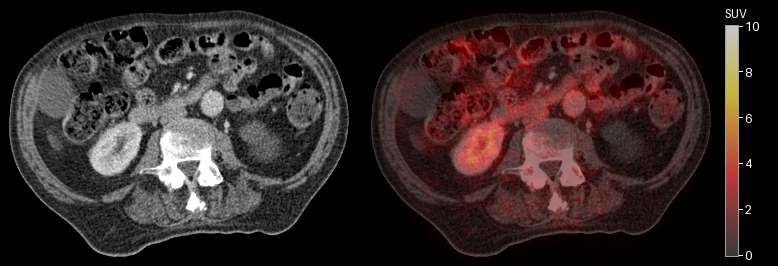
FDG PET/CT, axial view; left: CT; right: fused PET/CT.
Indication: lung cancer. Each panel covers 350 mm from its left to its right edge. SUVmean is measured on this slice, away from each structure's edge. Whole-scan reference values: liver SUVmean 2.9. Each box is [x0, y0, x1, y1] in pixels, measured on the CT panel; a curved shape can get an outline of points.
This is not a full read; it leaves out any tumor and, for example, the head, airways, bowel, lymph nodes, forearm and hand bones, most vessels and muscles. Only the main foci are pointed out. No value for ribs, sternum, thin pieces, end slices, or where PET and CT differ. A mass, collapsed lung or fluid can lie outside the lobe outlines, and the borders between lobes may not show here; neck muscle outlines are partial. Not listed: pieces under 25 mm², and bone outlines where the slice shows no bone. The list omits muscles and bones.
Abdomen.
The gallbladder is at [41, 81, 66, 114]. The right kidney is at [90, 122, 141, 175], mean SUV 3.5, above the liver. Aorta, [201, 90, 223, 115], mean SUV 2.1, below the liver. IVC at [161, 109, 184, 123].
On PET there is increased uptake at [105, 153, 113, 161], [115, 149, 123, 153] and [122, 131, 131, 151], in or next to the right kidney (highest among them: SUV up to 5.2 here).